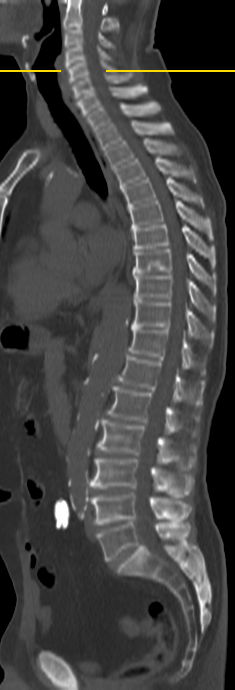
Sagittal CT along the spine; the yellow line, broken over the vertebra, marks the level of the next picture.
The line crosses the C5 vertebral body.
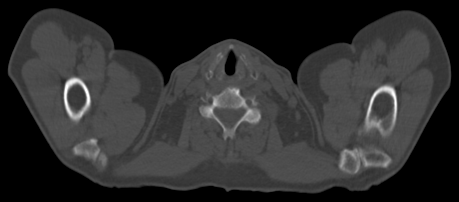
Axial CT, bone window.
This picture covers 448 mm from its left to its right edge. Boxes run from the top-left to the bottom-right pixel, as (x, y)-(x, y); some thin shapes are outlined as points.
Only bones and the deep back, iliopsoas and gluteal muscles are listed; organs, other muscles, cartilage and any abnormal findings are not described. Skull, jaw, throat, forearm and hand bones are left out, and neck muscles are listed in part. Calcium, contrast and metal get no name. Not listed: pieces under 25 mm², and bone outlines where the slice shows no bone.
Anatomy:
C5 vertebra: outline (228, 87) (239, 89) (243, 98) (254, 95) (256, 105) (252, 105) (250, 99) (245, 103) (260, 116) (257, 122) (241, 120) (233, 137) (225, 139) (223, 127) (213, 117) (203, 116) (200, 107) (210, 106) (214, 100) (211, 97) (207, 102) (201, 100) (206, 92) (217, 95)
Left clavicle: (337, 149)-(360, 173)
Right clavicle: (98, 152)-(107, 167)
Left humerus: (358, 85)-(397, 139)
Right humerus: (64, 77)-(90, 125)
Left scapula: (358, 144)-(391, 168)
Right scapula: (72, 139)-(100, 161)
Left deep back muscles (part): (241, 135)-(257, 149)